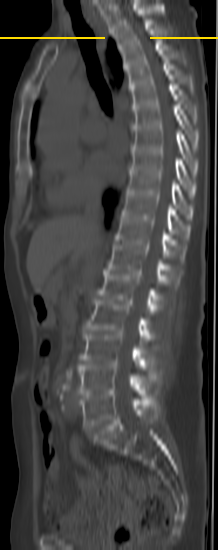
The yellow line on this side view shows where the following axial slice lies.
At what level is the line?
The slice is at T2.
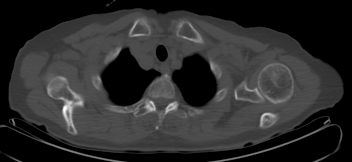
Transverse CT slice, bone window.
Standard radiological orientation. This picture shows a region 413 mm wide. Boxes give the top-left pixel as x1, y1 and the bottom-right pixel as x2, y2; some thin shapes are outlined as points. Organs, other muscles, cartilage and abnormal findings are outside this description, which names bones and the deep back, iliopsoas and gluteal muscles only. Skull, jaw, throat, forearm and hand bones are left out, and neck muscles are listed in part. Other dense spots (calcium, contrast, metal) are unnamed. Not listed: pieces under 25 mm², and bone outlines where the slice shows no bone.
| Structure | Location |
|---|---|
| T2 vertebra | x1=148 y1=75 x2=174 y2=97 and x1=158 y1=109 x2=169 y2=123 |
| part of T3 | x1=134 y1=101 x2=155 y2=116 and x1=177 y1=111 x2=186 y2=117 and x1=166 y1=103 x2=174 y2=109 |
| left 1st rib | x1=210 y1=61 x2=221 y2=78 |
| left 2nd rib | x1=214 y1=89 x2=225 y2=101 |
| left 3rd rib | x1=181 y1=104 x2=201 y2=115 |
| right 1st rib | x1=105 y1=47 x2=120 y2=63 |
| right 2nd rib | x1=93 y1=76 x2=101 y2=90 |
| right 3rd rib | outline 146,96 143,104 132,112 119,112 108,108 108,106 132,106 |
| left clavicle | x1=177 y1=22 x2=204 y2=43 |
| right clavicle | x1=128 y1=18 x2=150 y2=36 |
| left humerus | x1=258 y1=63 x2=293 y2=104 |
| right humerus | x1=47 y1=74 x2=66 y2=86 |
| left scapula | x1=235 y1=82 x2=265 y2=102 and x1=260 y1=112 x2=277 y2=127 |
| right scapula | x1=47 y1=81 x2=84 y2=133 |
| left deep back muscles | x1=164 y1=114 x2=187 y2=130 |
| right deep back muscles | x1=133 y1=113 x2=155 y2=130 |